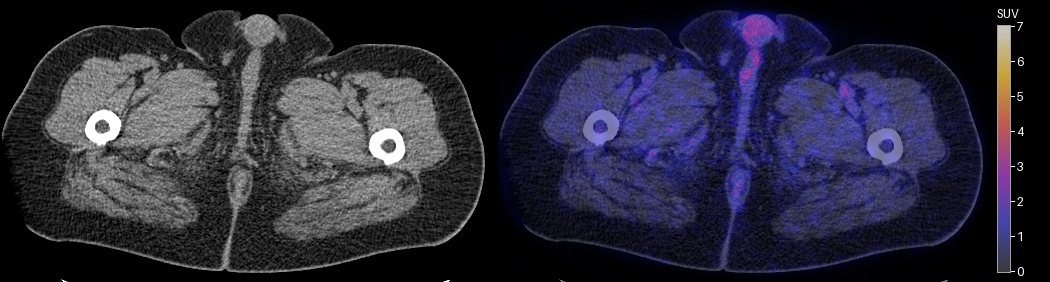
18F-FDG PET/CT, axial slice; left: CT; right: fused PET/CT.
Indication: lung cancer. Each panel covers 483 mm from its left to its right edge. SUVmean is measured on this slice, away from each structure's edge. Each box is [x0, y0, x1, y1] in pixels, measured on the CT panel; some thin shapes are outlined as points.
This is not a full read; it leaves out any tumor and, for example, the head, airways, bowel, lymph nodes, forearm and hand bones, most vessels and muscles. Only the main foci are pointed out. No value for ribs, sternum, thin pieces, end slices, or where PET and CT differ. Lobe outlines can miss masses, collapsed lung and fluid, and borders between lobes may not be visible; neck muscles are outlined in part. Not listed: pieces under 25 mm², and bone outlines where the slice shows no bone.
Upper thighs.
The left gluteus maximus is at [281, 176, 413, 237], mean SUV 0.6. Right gluteus maximus [71, 159, 191, 225]: mean SUV 0.6. Left femur [369, 128, 404, 164]: mean SUV 0.9. The right femur is at [85, 109, 120, 145], mean SUV 1.1.